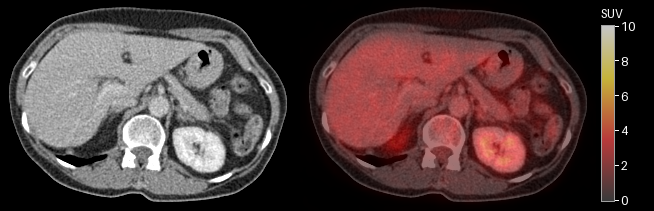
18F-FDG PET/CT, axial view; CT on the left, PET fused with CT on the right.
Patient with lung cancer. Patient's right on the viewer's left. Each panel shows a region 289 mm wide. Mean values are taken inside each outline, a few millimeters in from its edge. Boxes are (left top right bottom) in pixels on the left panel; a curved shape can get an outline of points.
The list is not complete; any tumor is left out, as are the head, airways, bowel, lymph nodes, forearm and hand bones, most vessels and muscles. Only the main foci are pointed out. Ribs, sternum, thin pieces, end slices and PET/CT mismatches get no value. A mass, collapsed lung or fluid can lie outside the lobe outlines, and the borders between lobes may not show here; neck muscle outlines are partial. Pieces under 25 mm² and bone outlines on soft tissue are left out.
Abdomen.
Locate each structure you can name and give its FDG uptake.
| Structure | Location | Uptake |
|---|---|---|
| left adrenal gland | (176 107 192 120) | - |
| right adrenal gland | (105 109 123 117) | - |
| left kidney | (173 127 224 172) | SUVmean 3.6 |
| liver | (25 32 204 146) | SUVmean 2.5 |
| right lower lobe | (64 156 94 165) | - |
| pancreas | outline 167,75 174,76 182,87 206,107 209,113 207,120 193,117 187,111 187,104 171,92 | SUVmean 2.3 |
| stomach | (185 47 223 88) | SUVmean 1.9 |
| aorta | (148 96 169 115) | SUVmean 2.4 |
| inferior vena cava | (111 96 137 108) | - |
| portal and splenic vein | (99 82 124 97) and (179 101 187 109) | - |
| left deep back muscles | (147 169 200 192) | SUVmean 0.9 |
| right deep back muscles | (79 162 134 186) | SUVmean 0.8 |
| vertebrae (parts of two levels) | (122 115 164 166) and (128 159 134 166) and (147 162 152 168) | SUVmean 2.5 |
| right ribs | (24 62 35 75) and (22 112 27 129) and (56 158 73 168) | - |
| left ribs | (261 79 271 92) and (262 130 271 148) and (211 173 230 181) | - |
Increased uptake in or close to the left kidney lies at (180 137 193 156), (198 156 210 164) and (204 138 213 146); highest among them: peak SUV 4.7 in this picture.